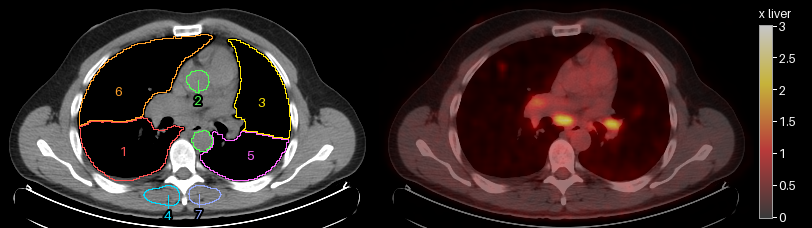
FDG PET/CT, axial view; CT on the left, PET fused with CT on the right.
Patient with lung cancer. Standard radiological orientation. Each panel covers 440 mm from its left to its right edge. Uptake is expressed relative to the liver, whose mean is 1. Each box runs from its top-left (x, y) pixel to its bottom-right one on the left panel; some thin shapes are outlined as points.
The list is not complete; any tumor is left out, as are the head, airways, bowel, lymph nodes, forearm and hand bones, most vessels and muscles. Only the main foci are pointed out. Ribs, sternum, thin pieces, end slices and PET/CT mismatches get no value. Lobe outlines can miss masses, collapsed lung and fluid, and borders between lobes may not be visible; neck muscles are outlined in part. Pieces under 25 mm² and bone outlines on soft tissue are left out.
Thoracic level.
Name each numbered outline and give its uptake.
1: right lower lobe, mean uptake 0.3 times the liver's
2: aorta, mean uptake 0.7 times the liver's
3: left upper lobe, mean uptake 0.3 times the liver's
4: right deep back muscles, mean uptake 0.3 times the liver's
5: left lower lobe, mean uptake 0.4 times the liver's
6: right upper lobe, mean uptake 0.2 times the liver's
7: left deep back muscles, mean uptake 0.3 times the liver's
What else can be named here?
Right atrium: (179, 64) to (188, 77)
Main pulmonary artery: (202, 48) to (233, 86); mean uptake 0.7 times the liver's
Pulmonary artery: (155, 103) to (188, 116) and (232, 127) to (238, 134); mean uptake 0.7 times the liver's
Left scapula: outline (325, 145) (330, 145) (332, 149) (324, 159) (315, 159) (308, 162) (289, 180) (272, 187) (273, 183) (289, 178)
Right scapula: outline (39, 140) (43, 140) (59, 159) (68, 163) (78, 176) (88, 180) (91, 184) (76, 178) (70, 169) (58, 159) (44, 155) (38, 146)
Sternum: (173, 24) to (201, 36)
Vertebrae (parts of two levels): (170, 140) to (194, 171) and outline (194, 176) (200, 177) (202, 181) (195, 181) (186, 188) (184, 193) (175, 184) (165, 181) (169, 177) (185, 181) and (182, 198) to (185, 204); mean uptake 0.7 times the liver's
Right ribs: (84, 56) to (106, 83) and (71, 96) to (80, 115) and (70, 132) to (80, 160) and (95, 175) to (132, 192)
Left ribs: (266, 53) to (289, 85) and (290, 105) to (297, 127) and (283, 141) to (296, 166) and (197, 161) to (205, 170) and (229, 177) to (269, 191)
There is a focus of increased uptake in the chest, near the midline, next to the right lower lobe and the pulmonary artery (peak uptake 2.5 times the liver's mean), at (175, 115) to (194, 125). There is a focus of increased uptake in the chest, left of the midline, next to the left upper lobe and the pulmonary artery (peak uptake 2.2 times the liver's mean), at (225, 119) to (240, 128).